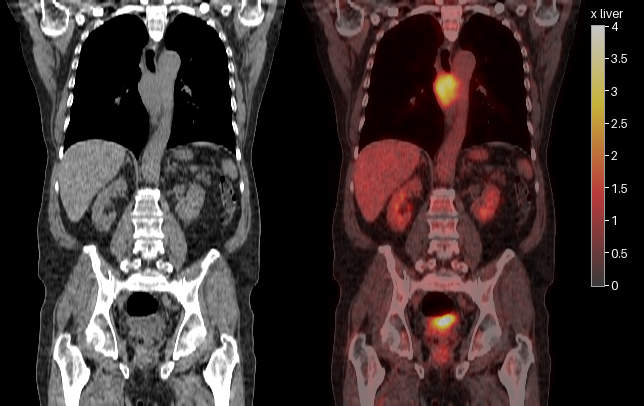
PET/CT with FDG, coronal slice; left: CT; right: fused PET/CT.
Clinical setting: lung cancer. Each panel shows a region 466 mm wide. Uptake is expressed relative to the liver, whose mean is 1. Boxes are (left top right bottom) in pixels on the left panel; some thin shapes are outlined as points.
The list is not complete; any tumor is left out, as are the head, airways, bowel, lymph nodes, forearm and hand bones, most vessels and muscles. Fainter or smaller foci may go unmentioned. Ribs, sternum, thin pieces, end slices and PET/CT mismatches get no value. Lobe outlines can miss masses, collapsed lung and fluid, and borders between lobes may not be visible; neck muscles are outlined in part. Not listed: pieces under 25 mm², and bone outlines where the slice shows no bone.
The plane lies in the middle of the trunk.
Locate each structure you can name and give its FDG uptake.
Structures:
- Left adrenal gland: (166 162 175 171)
- Right adrenal gland: (123 156 131 165)
- Left kidney: (176 184 204 221); mean uptake 1.2 times the liver's
- Right kidney: (92 178 126 230); mean uptake 1.2 times the liver's
- Liver: (59 141 125 221); mean uptake on this slice 1.0 times the whole liver's mean
- Left lower lobe: (167 69 234 152); mean uptake 0.2 times the liver's
- Right lower lobe: (64 69 148 155); mean uptake 0.2 times the liver's
- Left upper lobe: (166 16 230 96); mean uptake 0.1 times the liver's
- Right upper lobe: (75 16 146 86); mean uptake 0.2 times the liver's
- Pancreas: (196 172 209 183)
- Spleen: (221 159 236 177) and (194 141 212 146) and (214 147 217 149); mean uptake 0.6 times the liver's
- Stomach: (174 150 192 158); mean uptake 0.9 times the liver's
- Aorta: (142 50 180 180); mean uptake 0.7 times the liver's
- Portal and splenic vein: (190 166 196 171)
- Left gluteus medius: (205 259 236 333); mean uptake 0.3 times the liver's
- Right gluteus medius: (56 253 91 333); mean uptake 0.4 times the liver's
- Left gluteus minimus: outline 201,300 203,300 206,309 206,314 208,315 212,327 209,327 209,325 206,324 205,319 203,318
- Right gluteus minimus: outline 92,287 95,287 96,290 94,308 88,319 88,324 85,325 83,330 77,330 86,314
- Left psoas: (161 200 184 261); mean uptake 0.4 times the liver's
- Left iliacus: (185 265 197 277)
- Right psoas: (111 206 131 258); mean uptake 0.3 times the liver's
- Right iliacus: (101 259 107 271)
- Left ilium, acetabulum and ischium: outline 211,250 217,250 219,255 217,256 215,261 213,261 212,264 209,265 209,268 202,278 201,283 198,284 197,290 198,308 206,333 204,333 203,336 198,337 197,346 195,347 193,352 188,352 187,355 180,355 179,358 173,359 173,368 169,372 168,377 161,377 161,369 164,362 173,361 173,353 177,334 179,333 181,325 183,324 185,318 185,306 182,302 180,302 180,294 184,278 186,283 189,284 190,281 195,281 196,278 199,277 202,271 202,262 207,258 208,253 210,253; mean uptake 0.4 times the liver's
- Right ilium and acetabulum: (84 247 117 358); mean uptake 0.5 times the liver's
- Right inferior pubic (ischiopubic) ramus and ischium: (119 365 128 377)
- Sacrum: (112 275 181 296); mean uptake 0.8 times the liver's
- Left clavicle: (200 3 208 11)
- Right clavicle: (93 9 102 15)
- Left femur: (205 334 238 405) and (191 331 205 346); mean uptake 0.3 times the liver's
- Right femur: (54 334 88 405) and (86 331 99 346); mean uptake 0.3 times the liver's
- Left humerus: (238 0 262 24); mean uptake 0.2 times the liver's
- Right humerus: (41 0 69 36); mean uptake 0.2 times the liver's
- Left scapula: (222 6 230 15)
- Right scapula: (76 16 83 24)
- Vertebrae (parts of 9 levels): (140 0 147 2) and (164 0 173 2) and (147 6 165 21) and (148 22 163 33) and (151 34 160 40) and (139 187 157 196) and (133 197 162 214) and (132 215 162 236) and (133 237 163 258) and (120 259 140 271) and (156 259 171 271) and (146 269 150 271); mean uptake 0.8 times the liver's
- Right ribs: (116 6 140 15) and (95 22 102 27) and (82 31 88 40) and (75 44 80 52) and (73 59 77 68) and (69 78 73 86) and (67 94 72 105) and (64 119 69 130) and (59 147 62 158) and (56 181 58 193)
- Left ribs: (170 3 194 15) and (207 22 214 27) and (219 34 224 40) and (226 47 231 55) and (229 62 233 71) and (229 81 234 90) and (231 100 235 111) and (232 122 237 133) and (236 150 239 158) and (240 184 243 193)
There is a focus of increased uptake in the chest, near the midline, next to the right lower lobe and the aorta (peak uptake 3.5 times the liver's mean), at (139 72 162 105).
There is also increased uptake at (136 315 160 330) (peak above 4 times the liver's mean, the top of the scale).